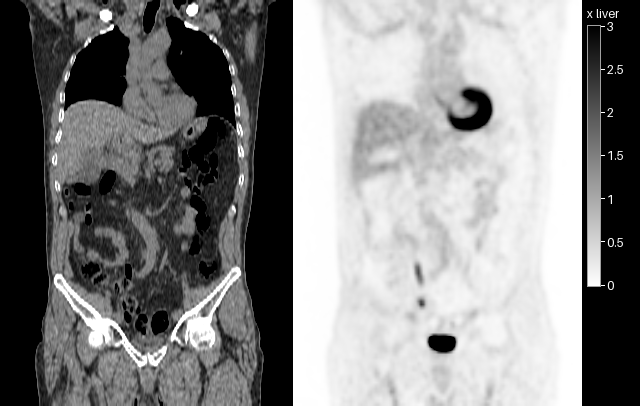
[18F]FDG PET/CT, coronal view; CT on the left, PET in inverted gray scale on the right.
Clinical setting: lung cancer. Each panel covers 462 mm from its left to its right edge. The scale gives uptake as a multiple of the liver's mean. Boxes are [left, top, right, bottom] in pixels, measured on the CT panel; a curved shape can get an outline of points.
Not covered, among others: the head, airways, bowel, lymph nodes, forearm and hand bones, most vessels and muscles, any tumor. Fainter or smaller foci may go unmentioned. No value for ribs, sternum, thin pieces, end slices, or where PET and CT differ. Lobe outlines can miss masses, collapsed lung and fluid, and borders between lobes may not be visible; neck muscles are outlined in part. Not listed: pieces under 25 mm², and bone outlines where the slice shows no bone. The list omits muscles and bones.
The plane lies in the middle of the trunk.
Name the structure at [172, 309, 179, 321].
Left external iliac vein.
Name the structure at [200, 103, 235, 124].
Left lower lobe.
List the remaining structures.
Left atrium: [163, 97, 168, 102]
Right thyroid lobe: [140, 3, 143, 11]
Aorta: [140, 34, 171, 68] and [130, 209, 157, 246] and [142, 78, 158, 93]; mean uptake 0.7 times the liver's
Stomach: [182, 119, 206, 140]; mean uptake 0.7 times the liver's; within 1 cm of its outline or inside it: peak above 3 times the liver's mean, the top of the scale
Myocardium: outline 173,94 188,94 189,97 192,97 196,103 194,115 191,121 183,124 182,127 163,127 162,124 158,124 156,121 156,112 162,122 181,122 189,111 187,100 180,99 179,96 173,96; peak above 3 times the liver's mean, the top of the scale
Right external iliac vein: [116, 312, 122, 324]
Left iliac artery: [179, 309, 183, 314]
Right middle lobe: [65, 81, 125, 105]; mean uptake 0.2 times the liver's
Right upper lobe: [66, 28, 129, 90]; mean uptake 0.2 times the liver's
Gallbladder: [82, 150, 102, 180]; mean uptake 0.6 times the liver's
Pancreas: [120, 159, 137, 177] and [159, 150, 174, 174]; mean uptake 0.7 times the liver's
Left ventricle: [156, 97, 188, 121]; mean uptake 1.6 times the liver's
Urinary bladder: [132, 337, 162, 349]; peak above 3 times the liver's mean, the top of the scale
Left upper lobe: [167, 16, 232, 111]; mean uptake 0.2 times the liver's
Right iliac artery: [138, 250, 155, 277]
Pulmonary artery: [149, 62, 168, 80]; mean uptake 0.7 times the liver's
Portal and splenic vein: [110, 141, 137, 158] and [155, 159, 159, 165]
Right atrium: [123, 87, 150, 118]; mean uptake 0.7 times the liver's
Right external iliac artery: [114, 312, 118, 314]
Liver: [57, 100, 169, 183]; mean uptake on this slice 1.0 times the whole liver's mean